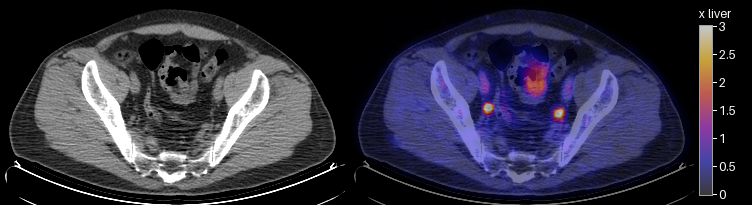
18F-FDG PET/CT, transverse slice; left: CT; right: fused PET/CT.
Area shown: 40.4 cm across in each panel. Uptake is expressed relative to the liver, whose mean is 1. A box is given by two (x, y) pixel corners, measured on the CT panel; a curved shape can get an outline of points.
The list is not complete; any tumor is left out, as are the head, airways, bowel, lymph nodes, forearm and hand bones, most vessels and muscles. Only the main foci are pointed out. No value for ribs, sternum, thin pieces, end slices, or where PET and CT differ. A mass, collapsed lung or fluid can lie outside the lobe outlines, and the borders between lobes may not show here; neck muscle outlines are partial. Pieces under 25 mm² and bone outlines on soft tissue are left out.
Pelvic level.
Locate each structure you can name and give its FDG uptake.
Left iliac artery at (216, 77)-(221, 84). Right iliac artery at (130, 73)-(135, 79). The left iliac vein is at (213, 85)-(221, 100). Right iliac vein at (130, 80)-(139, 93). Left paraspinal muscles: (185, 179)-(195, 185). Left gluteus maximus outline (284, 140) (292, 140) (293, 143) (282, 157) (241, 169) (219, 180) (209, 180) (212, 173) (241, 152): about 0.3 x liver. Right gluteus maximus outline (44, 126) (69, 130) (100, 144) (127, 163) (138, 176) (138, 181) (127, 180) (59, 150) (49, 141): about 0.3 x liver. Left gluteus medius, (241, 84)-(308, 145), about 0.3 x liver. Right gluteus medius, (37, 70)-(105, 138), about 0.4 x liver. The left gluteus minimus is at outline (278, 80) (290, 83) (281, 106) (269, 117) (251, 124) (252, 118) (268, 103), about 0.4 x liver. The right gluteus minimus is at outline (67, 66) (76, 68) (80, 91) (97, 114) (99, 122) (81, 112) (69, 99) (64, 77), about 0.4 x liver. Left iliopsoas muscle (221, 57)-(276, 103): about 0.3 x liver. The right iliopsoas muscle is at outline (81, 51) (96, 53) (127, 77) (128, 86) (120, 98) (111, 94) (93, 61) (84, 61) (77, 57), about 0.5 x liver. Left iliac bone outline (256, 70) (267, 79) (266, 103) (245, 125) (222, 158) (212, 165) (212, 147) (224, 128) (231, 108) (251, 86): about 0.5 x liver. The right iliac bone is at outline (90, 61) (95, 63) (99, 80) (119, 107) (124, 129) (132, 144) (130, 156) (123, 155) (102, 118) (85, 97) (82, 72), about 0.6 x liver. The sacrum is at (132, 145)-(211, 182), about 0.3 x liver.
There is also increased uptake at (135, 103)-(143, 112) (peak above the display maximum of 3 x liver), outside the named organs. Uptake is also increased at (205, 109)-(214, 117) (peak above the display maximum of 3 x liver).